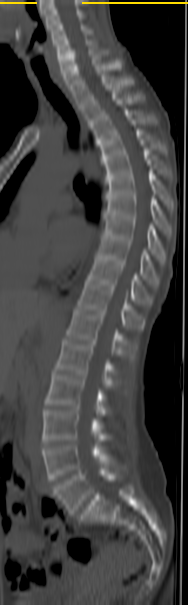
Sagittal CT along the spine; the yellow line, broken over the vertebra, marks the level of the next picture.
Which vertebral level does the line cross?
The slice is at C2.
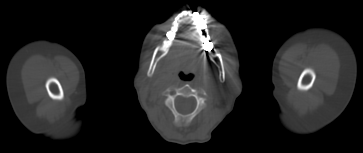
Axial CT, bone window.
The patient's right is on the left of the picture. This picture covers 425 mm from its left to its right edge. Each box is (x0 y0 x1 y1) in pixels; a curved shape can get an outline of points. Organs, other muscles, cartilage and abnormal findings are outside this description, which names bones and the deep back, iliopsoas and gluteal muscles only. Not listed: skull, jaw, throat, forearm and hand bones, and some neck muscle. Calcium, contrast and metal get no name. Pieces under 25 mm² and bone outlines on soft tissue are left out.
[{"structure": "C2 vertebra", "location": "(162 85 209 126)"}, {"structure": "left humerus", "location": "(297 67 315 90)"}, {"structure": "right humerus", "location": "(45 76 63 100)"}]